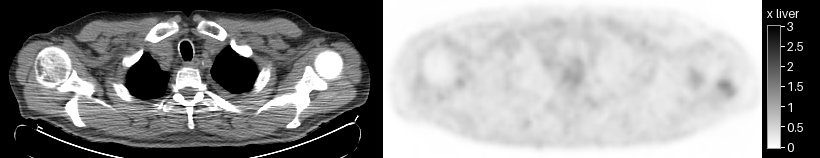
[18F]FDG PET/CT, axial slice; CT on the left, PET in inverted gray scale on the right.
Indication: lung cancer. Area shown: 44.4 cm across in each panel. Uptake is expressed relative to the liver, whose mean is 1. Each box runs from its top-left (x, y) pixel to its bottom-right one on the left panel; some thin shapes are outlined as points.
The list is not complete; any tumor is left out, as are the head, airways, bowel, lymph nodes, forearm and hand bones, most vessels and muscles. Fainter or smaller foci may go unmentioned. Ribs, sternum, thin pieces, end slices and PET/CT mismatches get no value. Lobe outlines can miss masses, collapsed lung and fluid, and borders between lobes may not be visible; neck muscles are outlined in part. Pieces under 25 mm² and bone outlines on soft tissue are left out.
The slice passes through the thoracic inlet.
[{"structure": "left upper lobe", "location": "(212, 49) to (255, 93)", "uptake": "mean uptake 0.3 times the liver's"}, {"structure": "right upper lobe", "location": "(127, 56) to (168, 98)", "uptake": "mean uptake 0.3 times the liver's"}, {"structure": "left deep back muscles", "location": "(195, 105) to (219, 127)", "uptake": "mean uptake 0.4 times the liver's"}, {"structure": "right deep back muscles", "location": "(160, 104) to (185, 126)", "uptake": "mean uptake 0.4 times the liver's"}, {"structure": "left clavicle", "location": "(199, 21) to (228, 39)", "uptake": "mean uptake 0.4 times the liver's"}, {"structure": "right clavicle", "location": "(145, 23) to (176, 41)", "uptake": "mean uptake 0.5 times the liver's"}, {"structure": "left humerus", "location": "(313, 50) to (342, 82)", "uptake": "mean uptake 0.3 times the liver's"}, {"structure": "right humerus", "location": "(35, 47) to (72, 88)", "uptake": "mean uptake 0.2 times the liver's"}, {"structure": "left scapula", "location": "outline (308, 66) (327, 85) (324, 89) (313, 89) (309, 92) (309, 104) (299, 114) (299, 123) (289, 127) (296, 117) (296, 108) (291, 103) (272, 105) (271, 101) (292, 93) (293, 87)", "uptake": "mean uptake 0.6 times the liver's"}, {"structure": "right scapula", "location": "(57, 70) to (94, 125)", "uptake": "mean uptake 0.6 times the liver's"}, {"structure": "vertebrae (parts of two levels)", "location": "(175, 68) to (201, 89) and (194, 92) to (202, 100) and (174, 94) to (182, 99) and (176, 99) to (199, 127) and (204, 99) to (216, 109) and (163, 103) to (170, 110)", "uptake": "mean uptake 1.0 times the liver's"}, {"structure": "right ribs", "location": "(123, 50) to (141, 67) and (115, 85) to (131, 100)"}, {"structure": "left ribs", "location": "(231, 42) to (250, 56) and (254, 69) to (268, 91) and (203, 86) to (237, 111)"}]